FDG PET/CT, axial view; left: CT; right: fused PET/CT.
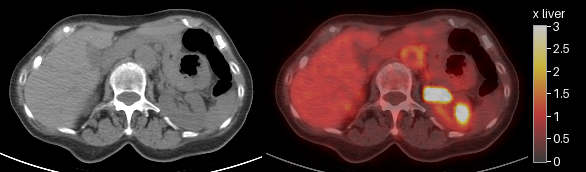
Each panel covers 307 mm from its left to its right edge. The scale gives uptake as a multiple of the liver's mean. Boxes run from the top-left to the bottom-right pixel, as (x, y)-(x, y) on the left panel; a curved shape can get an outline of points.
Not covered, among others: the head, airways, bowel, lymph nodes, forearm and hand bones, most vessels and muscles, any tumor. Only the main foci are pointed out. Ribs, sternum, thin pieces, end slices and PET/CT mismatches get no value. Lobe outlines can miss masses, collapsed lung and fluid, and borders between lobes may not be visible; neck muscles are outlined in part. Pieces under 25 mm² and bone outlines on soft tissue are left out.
Abdomen.
Gallbladder: (86, 45)-(98, 60). The left kidney is at (160, 93)-(204, 124), about 2.6 x liver. Liver, (25, 29)-(113, 127) and (136, 25)-(180, 36), mean uptake on this slice 1.0 times the whole liver's mean. The spleen is at (204, 91)-(234, 129), about 0.6 x liver. Stomach with its contents, (177, 54)-(209, 86), about 0.7 x liver; in or next to it: peak above the display maximum of 3 x liver. Aorta (135, 46)-(156, 67): about 1.1 x liver. IVC at (100, 52)-(117, 69). The portal or splenic vein is at (164, 61)-(179, 83). Left paraspinal muscles, (134, 115)-(176, 147), about 0.4 x liver. Right paraspinal muscles, (84, 114)-(124, 144), about 0.4 x liver. Left psoas muscle at (148, 86)-(151, 96). Right psoas muscle at (105, 86)-(109, 96). The vertebra is at outline (128, 63) (143, 70) (143, 97) (158, 109) (147, 109) (147, 115) (134, 109) (129, 118) (130, 133) (125, 131) (128, 127) (126, 112) (107, 105) (116, 100) (129, 107) (141, 99) (134, 91) (115, 94) (110, 82) (112, 73), about 0.7 x liver. Right ribs: (20, 74)-(25, 82) and (24, 105)-(31, 117) and (59, 128)-(74, 133). The left ribs are at (230, 62)-(238, 72) and (239, 85)-(243, 97) and (165, 118)-(175, 127) and (222, 119)-(230, 127) and (183, 132)-(197, 136).
Increased uptake in or close to the left kidney lies at (158, 87)-(185, 102) and (189, 104)-(202, 123); brightest of these: peak above the display maximum of 3 x liver.